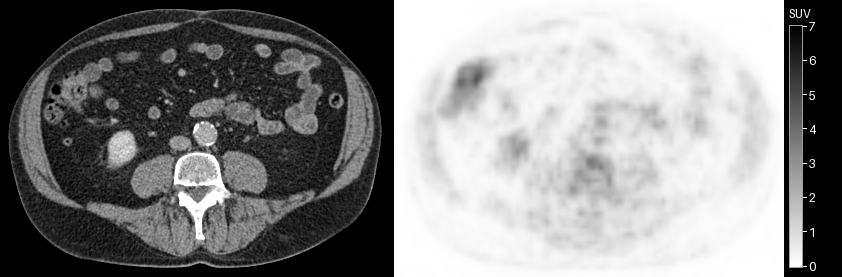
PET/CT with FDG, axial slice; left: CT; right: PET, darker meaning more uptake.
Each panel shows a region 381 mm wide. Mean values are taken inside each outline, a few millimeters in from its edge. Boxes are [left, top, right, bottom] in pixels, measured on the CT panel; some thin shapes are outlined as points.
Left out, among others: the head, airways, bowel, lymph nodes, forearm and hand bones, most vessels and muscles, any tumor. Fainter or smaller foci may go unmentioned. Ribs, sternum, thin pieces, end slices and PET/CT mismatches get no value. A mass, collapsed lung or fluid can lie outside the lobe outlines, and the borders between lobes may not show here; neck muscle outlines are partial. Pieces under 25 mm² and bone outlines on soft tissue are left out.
Abdomen.
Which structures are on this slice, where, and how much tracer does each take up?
The right kidney is at [108, 131, 136, 166], SUVmean 2.3. Aorta [192, 122, 216, 144]: SUVmean 1.6. Inferior vena cava [169, 136, 190, 149]: SUVmean 1.4. Left deep back muscles, [206, 204, 267, 252], SUVmean 0.8. Right deep back muscles, [134, 208, 193, 252], SUVmean 1.0. Left psoas [225, 153, 264, 190]: SUVmean 1.2. Right psoas [132, 156, 173, 195]: SUVmean 1.2. Vertebrae (parts of two levels), [175, 153, 228, 196] and [214, 191, 222, 204] and outline 211,193 214,194 214,204 206,207 202,213 202,238 197,238 194,216 187,207 180,206 179,196 184,194 195,204 199,204, SUVmean 2.4.
There is also increased uptake at [79, 73, 86, 83] (peak SUV 4.7 in this picture), outside the named organs.